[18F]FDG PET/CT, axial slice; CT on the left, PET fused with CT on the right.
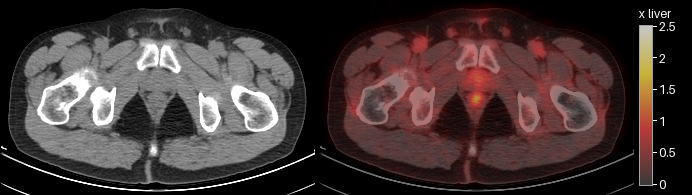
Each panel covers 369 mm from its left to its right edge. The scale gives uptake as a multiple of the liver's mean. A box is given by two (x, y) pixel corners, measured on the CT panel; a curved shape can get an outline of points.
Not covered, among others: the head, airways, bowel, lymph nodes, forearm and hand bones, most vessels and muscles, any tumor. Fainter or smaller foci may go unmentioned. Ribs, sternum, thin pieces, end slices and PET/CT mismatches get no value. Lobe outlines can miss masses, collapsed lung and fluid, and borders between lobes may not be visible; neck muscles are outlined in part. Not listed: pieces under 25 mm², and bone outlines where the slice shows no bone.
Pelvis.
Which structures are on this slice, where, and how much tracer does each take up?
Right femoral artery: (96, 39)-(100, 44). Right femoral vein at (101, 43)-(105, 47). The left gluteus maximus is at (164, 133)-(280, 168), about 0.2 x liver. Right gluteus maximus (30, 124)-(137, 166): about 0.2 x liver. The left iliopsoas muscle is at (228, 52)-(252, 82), about 0.2 x liver. The right iliopsoas muscle is at (63, 45)-(91, 66), about 0.3 x liver. The left ischium is at (198, 93)-(219, 132), about 0.4 x liver. Left body of the pubic bone, (160, 44)-(180, 72), about 0.5 x liver. The right ischium is at (92, 88)-(115, 125), about 0.4 x liver. Right pubis (136, 42)-(157, 69): about 0.5 x liver. Coccyx or lowest sacrum at (150, 147)-(155, 154). The left femur is at (230, 83)-(277, 131), about 0.1 x liver. Right femur (38, 67)-(96, 124): about 0.2 x liver.